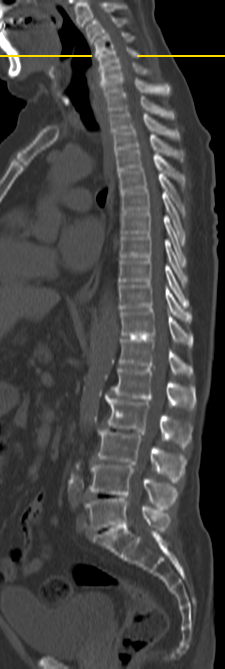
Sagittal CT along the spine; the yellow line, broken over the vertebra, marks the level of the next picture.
The line runs through the body of C5.
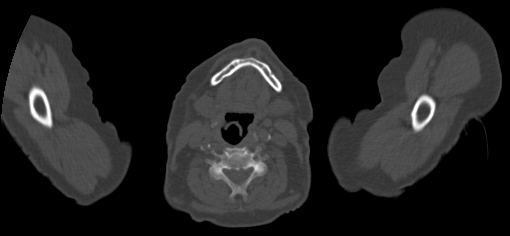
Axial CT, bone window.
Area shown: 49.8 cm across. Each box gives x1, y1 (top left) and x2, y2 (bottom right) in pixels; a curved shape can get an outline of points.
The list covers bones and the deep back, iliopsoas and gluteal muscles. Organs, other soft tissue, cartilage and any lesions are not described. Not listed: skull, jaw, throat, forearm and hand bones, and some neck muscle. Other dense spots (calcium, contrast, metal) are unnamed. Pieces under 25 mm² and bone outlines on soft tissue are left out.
[{"structure": "C5", "location": "x1=206 y1=146 x2=268 y2=199"}, {"structure": "left humerus", "location": "x1=411 y1=94 x2=435 y2=132"}, {"structure": "right humerus", "location": "x1=28 y1=85 x2=52 y2=129"}, {"structure": "left paraspinal muscles (part)", "location": "x1=251 y1=183 x2=265 y2=200"}, {"structure": "right paraspinal muscles (part)", "location": "x1=209 y1=189 x2=222 y2=200"}]